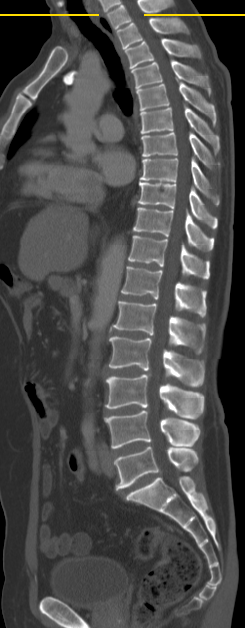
The yellow line on this side view shows where the following axial slice lies.
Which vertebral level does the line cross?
Level: T1.
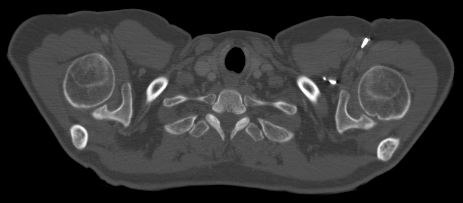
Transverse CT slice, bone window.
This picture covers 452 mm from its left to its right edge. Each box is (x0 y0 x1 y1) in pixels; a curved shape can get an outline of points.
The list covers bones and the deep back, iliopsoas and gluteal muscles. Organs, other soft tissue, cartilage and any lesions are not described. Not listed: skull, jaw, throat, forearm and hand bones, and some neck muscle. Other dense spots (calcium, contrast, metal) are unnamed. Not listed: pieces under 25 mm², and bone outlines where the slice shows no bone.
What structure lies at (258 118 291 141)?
Left 2nd rib.
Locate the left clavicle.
At (297 75 317 103).
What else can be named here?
Left humerus: (357 65 410 121)
Right deep back muscles: (191 131 221 159)
Right humerus: (63 53 114 110)
Left 1st rib: (249 98 296 114)
Part of T2: (237 117 262 141) and (189 120 208 136) and (206 114 219 122)
Left scapula: (335 91 379 133) and (377 137 400 160)
Right clavicle: (145 76 167 104)
Right 2nd rib: (165 115 196 133)
Left deep back muscles: (232 134 262 161)
T1 vertebra: (212 91 245 113) and (208 120 224 139) and (229 123 245 139)
Right scapula: (89 84 132 126) and (69 124 88 149)
Right 1st rib: (163 95 189 107) and (195 96 210 101)